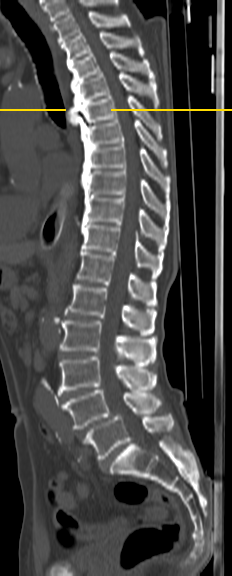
Sagittal CT along the spine; the yellow line, broken over the vertebra, marks the level of the next picture.
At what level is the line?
The slice is at T6.
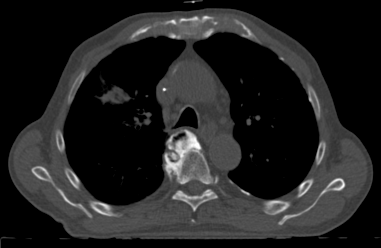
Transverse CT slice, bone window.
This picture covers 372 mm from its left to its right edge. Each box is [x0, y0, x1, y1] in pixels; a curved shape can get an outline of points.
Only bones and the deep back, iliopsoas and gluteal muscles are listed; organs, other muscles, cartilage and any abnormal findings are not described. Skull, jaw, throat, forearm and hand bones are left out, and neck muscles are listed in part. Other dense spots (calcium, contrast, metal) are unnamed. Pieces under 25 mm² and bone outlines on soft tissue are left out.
[{"structure": "T6 vertebra", "location": "[168, 131, 212, 183] and [173, 191, 216, 210]"}, {"structure": "sternum", "location": "[168, 16, 212, 38]"}, {"structure": "left scapula", "location": "outline 338,177 344,181 342,189 325,192 308,210 288,218 281,224 278,223 285,214 300,212 311,205 328,183"}, {"structure": "right scapula", "location": "outline 36,166 44,167 66,197 74,203 82,204 92,215 89,216 79,207 68,203 49,181 38,178 32,172"}, {"structure": "left deep back muscles", "location": "[199, 203, 236, 222]"}, {"structure": "right deep back muscles", "location": "[153, 203, 189, 222]"}, {"structure": "right ribs", "location": "[130, 32, 136, 39] and [68, 71, 84, 103] and [56, 131, 64, 153] and [65, 169, 79, 190] and [91, 201, 119, 216]"}, {"structure": "left ribs", "location": "[251, 35, 261, 43] and [308, 86, 319, 119] and [316, 141, 324, 165] and [297, 180, 312, 197] and [263, 201, 289, 214]"}]